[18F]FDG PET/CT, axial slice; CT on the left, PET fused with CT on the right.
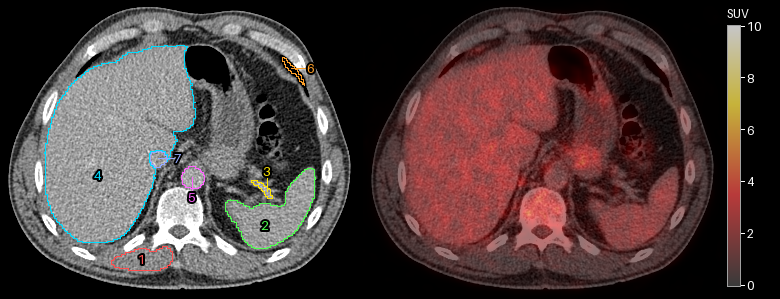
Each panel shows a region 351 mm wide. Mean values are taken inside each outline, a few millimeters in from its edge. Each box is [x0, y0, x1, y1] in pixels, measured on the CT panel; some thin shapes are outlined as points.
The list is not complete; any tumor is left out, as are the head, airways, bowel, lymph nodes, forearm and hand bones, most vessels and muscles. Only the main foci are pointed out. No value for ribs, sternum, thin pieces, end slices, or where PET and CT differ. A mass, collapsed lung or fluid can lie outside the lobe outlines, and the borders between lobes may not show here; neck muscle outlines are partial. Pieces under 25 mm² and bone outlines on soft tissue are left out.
Abdomen.
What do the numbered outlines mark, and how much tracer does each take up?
1: right deep back muscles, SUVmean 0.7
2: spleen, SUVmean 2.0, below the liver
3: portal and splenic vein
4: liver, SUVmean 2.4
5: aorta, SUVmean 1.6, below the liver
6: left upper lobe
7: inferior vena cava, SUVmean 2.2, similar to the liver
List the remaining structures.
Stomach: [185, 43, 255, 179]; SUVmean 1.6; in or next to it: peak SUV 4.5 in this picture
Left deep back muscles: [184, 248, 249, 275]; SUVmean 0.7
Vertebra: [150, 188, 209, 251]; SUVmean 3.2
Right ribs: [84, 48, 92, 57] and [44, 94, 56, 122] and [36, 163, 41, 191] and [44, 215, 56, 235] and [124, 235, 144, 250] and [73, 248, 95, 259]
Left ribs: [295, 55, 304, 70] and [318, 109, 326, 133] and [322, 162, 330, 182] and [307, 208, 320, 228] and [216, 237, 235, 254] and [267, 249, 287, 261]